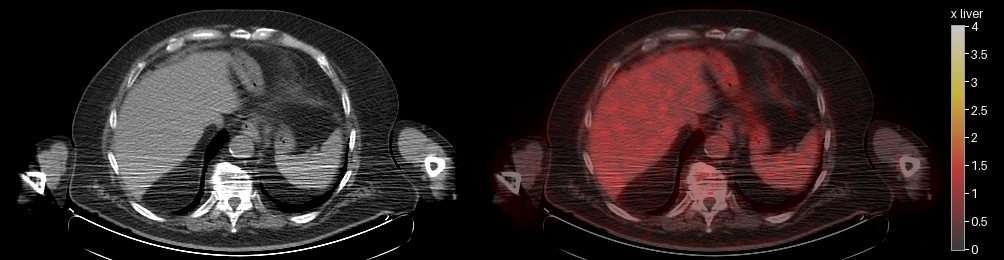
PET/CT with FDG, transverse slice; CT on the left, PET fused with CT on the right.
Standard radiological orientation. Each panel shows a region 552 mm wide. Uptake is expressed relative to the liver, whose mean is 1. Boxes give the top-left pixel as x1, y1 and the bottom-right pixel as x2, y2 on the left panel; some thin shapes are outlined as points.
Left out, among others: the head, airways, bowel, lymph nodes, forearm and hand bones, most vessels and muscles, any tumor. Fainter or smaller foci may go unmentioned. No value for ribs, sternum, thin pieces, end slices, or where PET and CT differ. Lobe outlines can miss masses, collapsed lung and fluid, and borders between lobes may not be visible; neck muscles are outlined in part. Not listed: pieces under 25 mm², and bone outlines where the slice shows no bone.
Level of the lung bases and upper abdomen.
| Structure | Location | Uptake |
|---|---|---|
| liver | x1=115 y1=51 x2=239 y2=194 | mean uptake on this slice 1.0 times the whole liver's mean |
| lower lobe of the left lung | outline 332,190 328,198 322,203 307,209 287,212 281,210 276,203 286,206 302,206 and x1=340 y1=168 x2=345 y2=178 | - |
| lower lobe of the right lung | x1=206 y1=131 x2=226 y2=163 and x1=180 y1=181 x2=202 y2=212 | - |
| spleen | x1=275 y1=129 x2=342 y2=187 | about 0.8 x liver |
| stomach with its contents | x1=231 y1=50 x2=263 y2=93 and x1=275 y1=128 x2=294 y2=154 | about 1.0 x liver |
| aorta | x1=229 y1=135 x2=253 y2=157 | about 0.7 x liver |
| left paraspinal muscles | x1=238 y1=215 x2=281 y2=230 | about 0.3 x liver |
| right paraspinal muscles | x1=187 y1=215 x2=229 y2=231 | about 0.4 x liver |
| left humerus | x1=425 y1=155 x2=444 y2=176 | about 0.2 x liver |
| right humerus | x1=21 y1=172 x2=45 y2=192 | about 0.2 x liver |
| sternum | x1=236 y1=30 x2=249 y2=37 | - |
| vertebrae (parts of two levels) | x1=210 y1=163 x2=250 y2=217 and x1=228 y1=209 x2=245 y2=226 | about 0.8 x liver |
| right ribs | x1=128 y1=70 x2=139 y2=85 and x1=110 y1=111 x2=115 y2=127 and x1=109 y1=153 x2=117 y2=172 and x1=193 y1=192 x2=217 y2=216 and x1=131 y1=202 x2=163 y2=221 | - |
| left ribs | x1=320 y1=59 x2=330 y2=74 and x1=342 y1=93 x2=349 y2=114 and x1=349 y1=130 x2=354 y2=149 and x1=339 y1=171 x2=350 y2=190 and x1=290 y1=213 x2=316 y2=222 | - |